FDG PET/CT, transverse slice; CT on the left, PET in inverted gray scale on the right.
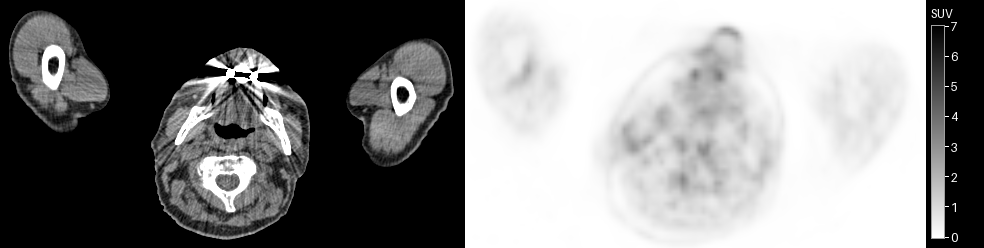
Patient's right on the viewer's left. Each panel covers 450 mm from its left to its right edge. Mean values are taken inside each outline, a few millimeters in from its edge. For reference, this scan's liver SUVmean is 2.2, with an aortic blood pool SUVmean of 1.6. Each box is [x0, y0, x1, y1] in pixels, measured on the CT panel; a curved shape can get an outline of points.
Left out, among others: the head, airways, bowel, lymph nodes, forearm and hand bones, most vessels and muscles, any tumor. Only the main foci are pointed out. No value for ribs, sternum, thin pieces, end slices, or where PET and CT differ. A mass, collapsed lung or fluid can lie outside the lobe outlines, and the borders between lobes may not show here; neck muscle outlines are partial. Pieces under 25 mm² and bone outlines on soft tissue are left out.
Level of the upper cervical spine.
Left humerus, [391, 77, 415, 115], SUVmean 0.7. The right humerus is at [42, 44, 64, 89], SUVmean 0.8. Cervical vertebra, [198, 155, 255, 211], SUVmean 1.6.
A focus of increased uptake lies at the level of the upper neck, left of the midline, next to the spine, at [236, 149, 242, 154]; peak SUV 3.1 in this picture.